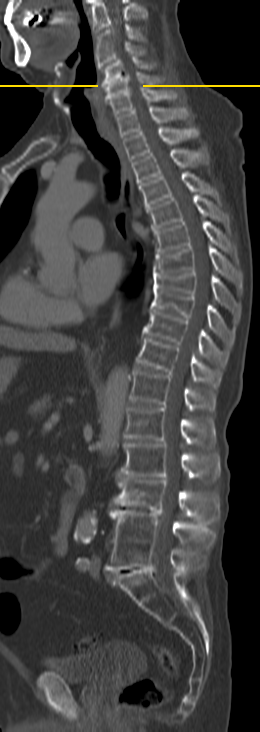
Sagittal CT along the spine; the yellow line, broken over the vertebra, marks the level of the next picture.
The line crosses the C6 vertebral body.
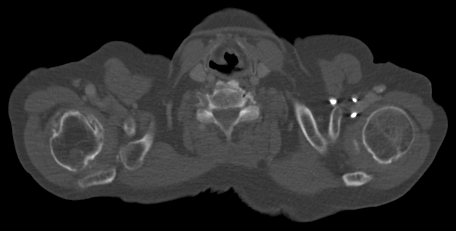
Transverse CT slice, bone window.
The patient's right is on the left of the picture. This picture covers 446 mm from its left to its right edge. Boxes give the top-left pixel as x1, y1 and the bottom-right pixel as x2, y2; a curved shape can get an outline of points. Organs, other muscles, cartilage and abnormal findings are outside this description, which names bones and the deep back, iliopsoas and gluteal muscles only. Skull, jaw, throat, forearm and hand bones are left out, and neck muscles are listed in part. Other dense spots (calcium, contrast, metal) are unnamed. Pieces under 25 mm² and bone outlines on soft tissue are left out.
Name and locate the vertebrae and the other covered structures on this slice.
C6 vertebra: x1=197 y1=81 x2=258 y2=140. The part of C7 is at x1=242 y1=105 x2=258 y2=112 and x1=197 y1=108 x2=209 y2=113. Left clavicle at outline 295,101 309,110 318,130 334,144 325,151 318,150 305,136 296,116. Right clavicle: x1=119 y1=130 x2=153 y2=168. Left humerus: x1=360 y1=106 x2=413 y2=165. The right humerus is at x1=49 y1=108 x2=104 y2=171. Left scapula at outline 331,118 339,119 339,133 342,138 349,141 353,138 358,139 362,148 359,152 353,152 340,143 334,143 325,134 and x1=343 y1=171 x2=371 y2=185. Right scapula: x1=79 y1=165 x2=115 y2=186 and x1=125 y1=123 x2=135 y2=135. The left deep back muscles (part) are at x1=236 y1=128 x2=262 y2=158. The right deep back muscles (part) are at x1=197 y1=131 x2=218 y2=152.